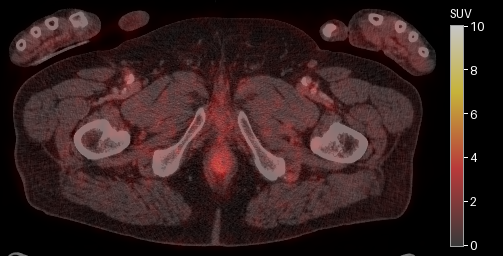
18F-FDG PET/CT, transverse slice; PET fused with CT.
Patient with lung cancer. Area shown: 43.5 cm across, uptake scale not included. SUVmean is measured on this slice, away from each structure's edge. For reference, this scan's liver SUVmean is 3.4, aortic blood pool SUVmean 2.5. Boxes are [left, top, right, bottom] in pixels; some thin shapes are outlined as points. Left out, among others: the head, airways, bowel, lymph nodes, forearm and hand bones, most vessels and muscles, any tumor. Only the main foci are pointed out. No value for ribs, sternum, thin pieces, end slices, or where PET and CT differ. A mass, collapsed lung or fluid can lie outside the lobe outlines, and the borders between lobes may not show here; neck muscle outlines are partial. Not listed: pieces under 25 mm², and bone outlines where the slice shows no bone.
The slice passes through the pelvis.
Outlined structures:
- Left gluteus maximus: [248, 173, 376, 226]; SUVmean 0.7
- Right gluteus maximus: [65, 173, 187, 223]; SUVmean 0.7
- Left iliopsoas: [325, 115, 335, 123]
- Right iliopsoas: [103, 109, 115, 120]
- Left inferior pubic (ischiopubic) ramus and ischium: outline 239,112 246,115 259,145 282,159 284,172 273,180 265,177 254,163 253,153 237,123; SUVmean 0.9
- Right inferior pubic (ischiopubic) ramus and ischium: outline 200,107 204,110 204,122 182,152 178,168 167,175 156,174 154,152 178,143; SUVmean 1.1
- Left femur: [311, 122, 367, 163]; SUVmean 0.8
- Right femur: [74, 119, 129, 159]; SUVmean 0.9